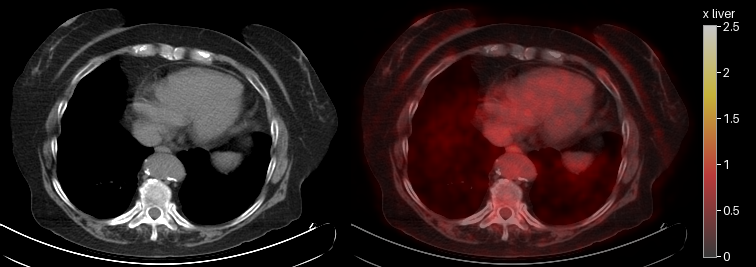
FDG PET/CT, axial slice; left: CT; right: fused PET/CT.
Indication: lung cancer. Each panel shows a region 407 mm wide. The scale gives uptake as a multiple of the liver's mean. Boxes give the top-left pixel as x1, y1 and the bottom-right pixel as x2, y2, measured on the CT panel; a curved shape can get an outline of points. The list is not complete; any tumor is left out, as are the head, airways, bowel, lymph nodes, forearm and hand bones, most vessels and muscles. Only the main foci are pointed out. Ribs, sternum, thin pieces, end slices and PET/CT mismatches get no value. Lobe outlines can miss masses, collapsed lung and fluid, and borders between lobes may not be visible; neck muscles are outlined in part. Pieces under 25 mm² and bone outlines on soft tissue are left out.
Lower chest and upper abdomen.
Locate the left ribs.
At x1=247 y1=74 x2=268 y2=98 and x1=271 y1=121 x2=277 y2=143 and x1=266 y1=159 x2=274 y2=181 and x1=230 y1=200 x2=261 y2=225 and x1=169 y1=203 x2=190 y2=227.
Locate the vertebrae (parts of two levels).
Outline 150,180 157,181 168,190 166,212 175,224 175,229 161,222 141,222 133,227 129,226 142,210 140,190 and x1=151 y1=224 x2=156 y2=239.
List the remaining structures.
Inferior vena cava: x1=133 y1=123 x2=161 y2=145
Sternum: x1=165 y1=48 x2=177 y2=58
Right atrium: x1=132 y1=90 x2=174 y2=136; mean uptake 0.6 times the liver's
Aorta: x1=143 y1=154 x2=185 y2=180; mean uptake 0.7 times the liver's
Right deep back muscles: x1=115 y1=225 x2=149 y2=238; mean uptake 0.2 times the liver's
Right ventricle: x1=157 y1=69 x2=240 y2=117; mean uptake 0.6 times the liver's
Right lower lobe: x1=57 y1=112 x2=152 y2=217; mean uptake 0.4 times the liver's
Right ribs: x1=74 y1=61 x2=95 y2=80 and x1=58 y1=94 x2=66 y2=117 and x1=51 y1=135 x2=56 y2=157 and x1=50 y1=175 x2=72 y2=207 and outline 138,201 141,206 140,209 130,219 114,224 99,224 96,222 120,217 129,212
Spleen: x1=213 y1=153 x2=241 y2=169
Left deep back muscles: x1=158 y1=227 x2=189 y2=240; mean uptake 0.3 times the liver's
Myocardium: x1=182 y1=89 x2=244 y2=142; mean uptake 0.5 times the liver's
Right middle lobe: x1=64 y1=60 x2=123 y2=118; mean uptake 0.3 times the liver's
Left lower lobe: x1=179 y1=132 x2=270 y2=223; mean uptake 0.3 times the liver's